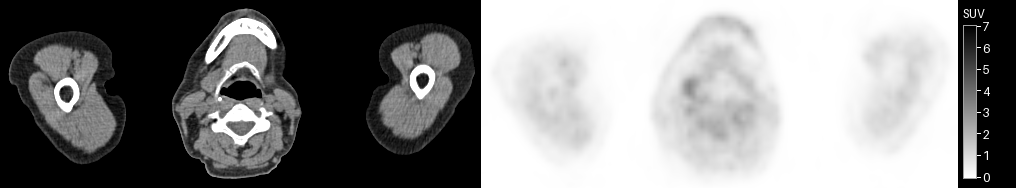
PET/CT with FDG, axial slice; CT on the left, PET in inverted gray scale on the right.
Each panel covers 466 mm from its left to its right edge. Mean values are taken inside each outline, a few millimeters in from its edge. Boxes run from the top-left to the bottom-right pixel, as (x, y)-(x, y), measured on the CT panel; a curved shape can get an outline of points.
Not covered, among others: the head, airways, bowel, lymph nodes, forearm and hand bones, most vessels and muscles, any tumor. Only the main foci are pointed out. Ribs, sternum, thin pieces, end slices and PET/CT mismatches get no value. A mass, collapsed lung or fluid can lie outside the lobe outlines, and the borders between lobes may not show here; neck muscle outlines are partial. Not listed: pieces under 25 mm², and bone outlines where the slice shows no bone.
Level of the middle cervical spine.
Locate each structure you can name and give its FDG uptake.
Outlined structures:
Left humerus: (410, 65)-(434, 99); mean SUV 0.9
Right humerus: (54, 78)-(78, 112); mean SUV 1.0
Cervical vertebra: (209, 104)-(272, 143); mean SUV 1.7